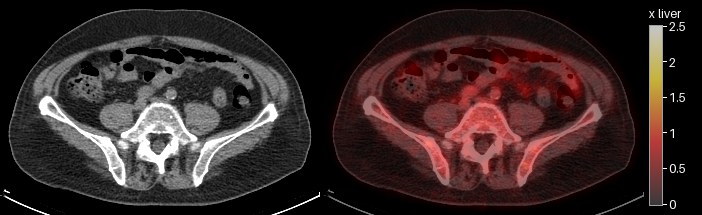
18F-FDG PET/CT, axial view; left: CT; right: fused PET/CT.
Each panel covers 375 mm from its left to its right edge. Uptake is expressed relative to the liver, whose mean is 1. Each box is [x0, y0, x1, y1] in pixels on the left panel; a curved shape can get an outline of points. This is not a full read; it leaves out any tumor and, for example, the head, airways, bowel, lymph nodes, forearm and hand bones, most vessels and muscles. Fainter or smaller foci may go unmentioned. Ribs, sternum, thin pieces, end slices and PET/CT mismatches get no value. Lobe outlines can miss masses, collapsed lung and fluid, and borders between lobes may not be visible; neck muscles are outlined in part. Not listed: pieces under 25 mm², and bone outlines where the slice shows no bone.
Pelvis.
Outlined structures:
- Left common iliac artery: [166, 89, 176, 99]
- Right iliac artery: [137, 86, 154, 97]
- Left common iliac vein: [151, 97, 167, 102]
- Right common iliac vein: [134, 98, 145, 109]
- Left deep back muscles: [165, 160, 190, 188]; mean uptake 0.3 times the liver's
- Right deep back muscles: [128, 157, 154, 188]; mean uptake 0.3 times the liver's
- Right gluteus maximus: [94, 168, 106, 176]
- Left gluteus medius: outline 265,124 269,124 271,129 264,141 219,165 212,164 214,156 222,148; mean uptake 0.3 times the liver's
- Right gluteus medius: outline 49,119 69,127 98,147 105,157 105,163 98,162 69,143 48,125; mean uptake 0.4 times the liver's
- Left psoas: [184, 104, 216, 132]; mean uptake 0.4 times the liver's
- Left iliacus: [213, 133, 223, 137]
- Right psoas: [101, 104, 132, 129]; mean uptake 0.4 times the liver's
- Right iliacus: [78, 124, 104, 135]
- Left ilium: outline 267,106 274,108 275,118 221,146 210,158 201,181 196,185 193,169 205,144 244,129; mean uptake 0.8 times the liver's
- Right ilium: outline 46,96 75,125 93,135 109,139 123,164 124,185 115,180 105,153 96,143 67,123 41,112 39,103; mean uptake 0.7 times the liver's
- Sacrum: [119, 142, 124, 147]
- Vertebra: outline 152,104 172,107 185,129 196,138 175,146 174,152 164,159 161,172 155,162 140,156 145,148 159,155 171,145 173,136 170,133 150,131 144,136 148,143 132,141 121,135 132,128; mean uptake 0.8 times the liver's